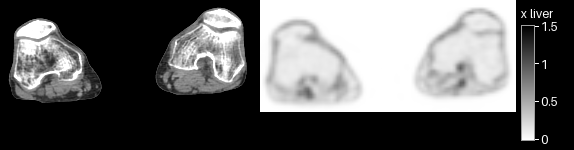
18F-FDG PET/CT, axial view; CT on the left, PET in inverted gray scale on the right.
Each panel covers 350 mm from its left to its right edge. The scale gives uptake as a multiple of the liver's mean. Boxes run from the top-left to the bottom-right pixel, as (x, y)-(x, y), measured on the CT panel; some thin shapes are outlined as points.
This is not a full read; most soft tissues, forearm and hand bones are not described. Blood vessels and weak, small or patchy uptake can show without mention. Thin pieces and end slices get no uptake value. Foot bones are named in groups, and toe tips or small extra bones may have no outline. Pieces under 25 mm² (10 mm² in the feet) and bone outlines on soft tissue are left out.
Level of the knees.
The left femur is at (169, 24)-(243, 82), mean uptake 0.1 times the liver's. The right femur is at (14, 37)-(81, 89), mean uptake 0.1 times the liver's. The left patella is at (204, 9)-(240, 27), mean uptake 0.2 times the liver's. Right patella (17, 20)-(54, 38): mean uptake 0.2 times the liver's.